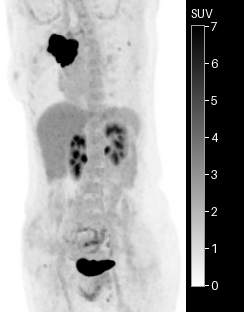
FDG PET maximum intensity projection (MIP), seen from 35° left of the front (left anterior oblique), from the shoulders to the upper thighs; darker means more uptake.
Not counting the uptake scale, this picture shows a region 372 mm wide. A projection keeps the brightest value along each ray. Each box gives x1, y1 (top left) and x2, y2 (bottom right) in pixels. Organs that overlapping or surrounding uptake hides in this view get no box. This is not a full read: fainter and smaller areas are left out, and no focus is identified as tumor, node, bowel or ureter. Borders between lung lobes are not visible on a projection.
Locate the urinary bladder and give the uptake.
At x1=74 y1=256 x2=116 y2=277; peak above SUV 7, the top of the scale.
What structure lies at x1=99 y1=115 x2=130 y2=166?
Left kidney, peak above SUV 7, the top of the scale.
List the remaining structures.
Liver: x1=34 y1=104 x2=99 y2=187; projected value about SUV 2.8
Spleen: x1=108 y1=107 x2=141 y2=133; projected value about SUV 2.1
Right kidney: x1=65 y1=129 x2=89 y2=183; peak above SUV 7, the top of the scale
An area of increased uptake lies in the right lung field, in or next to the right upper lobe, covering x1=45 y1=33 x2=78 y2=68; peak above SUV 7, the top of the scale.
Further increased uptake at x1=89 y1=240 x2=100 y2=244 and x1=83 y1=242 x2=90 y2=246 (highest among them: peak SUV 5.5 in this picture) lies outside the named organs, though on this projection it may overlap them.